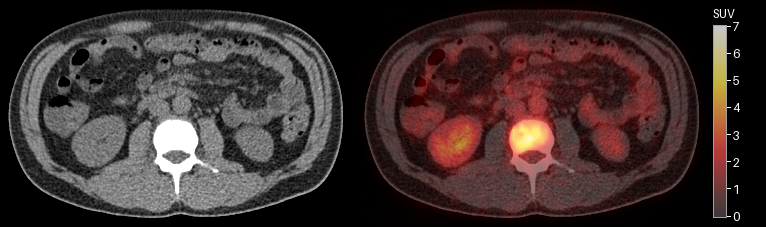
PET/CT with FDG, axial view; left: CT; right: fused PET/CT.
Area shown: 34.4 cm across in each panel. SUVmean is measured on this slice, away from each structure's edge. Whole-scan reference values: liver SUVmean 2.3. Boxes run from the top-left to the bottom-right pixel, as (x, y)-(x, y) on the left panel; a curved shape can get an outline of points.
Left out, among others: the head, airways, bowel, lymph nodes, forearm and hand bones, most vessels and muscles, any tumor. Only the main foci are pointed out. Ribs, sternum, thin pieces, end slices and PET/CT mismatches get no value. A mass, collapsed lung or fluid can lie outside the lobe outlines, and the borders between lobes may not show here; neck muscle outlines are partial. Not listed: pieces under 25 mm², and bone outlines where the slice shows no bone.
Abdominal level.
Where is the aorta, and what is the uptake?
At (172, 95)-(191, 112); mean SUV 2.0, similar to the liver.
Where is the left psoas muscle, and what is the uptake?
At (199, 120)-(221, 157); mean SUV 0.5.
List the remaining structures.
Left paraspinal muscles: (182, 169)-(260, 206); mean SUV 0.5
Right kidney: (72, 115)-(125, 166); mean SUV 2.8, above the liver
IVC: (149, 100)-(169, 115); mean SUV 1.6, below the liver
Right psoas muscle: (129, 123)-(152, 160); mean SUV 0.5
Right paraspinal muscles: (92, 172)-(172, 208); mean SUV 0.5
Left kidney: (235, 127)-(272, 160)
Vertebra: (153, 121)-(201, 193); mean SUV 4.1
On PET there is increased uptake at (102, 142)-(107, 147), in or next to the right kidney (SUV up to 4.3 here).